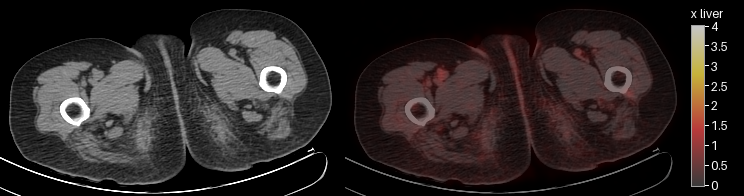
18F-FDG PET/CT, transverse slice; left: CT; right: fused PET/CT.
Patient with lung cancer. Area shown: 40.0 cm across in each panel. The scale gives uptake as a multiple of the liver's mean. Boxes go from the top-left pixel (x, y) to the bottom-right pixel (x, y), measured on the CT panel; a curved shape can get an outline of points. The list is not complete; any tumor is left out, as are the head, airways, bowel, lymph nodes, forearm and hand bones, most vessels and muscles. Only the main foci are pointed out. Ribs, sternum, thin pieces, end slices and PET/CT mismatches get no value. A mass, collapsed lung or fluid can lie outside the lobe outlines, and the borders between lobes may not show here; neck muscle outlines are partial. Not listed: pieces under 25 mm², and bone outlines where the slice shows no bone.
Level of the upper thighs, below the pelvic bones.
| Structure | Location | Uptake |
|---|---|---|
| left gluteus maximus | (263, 106) to (287, 134) | about 0.2 x liver |
| right gluteus maximus | (71, 134) to (129, 162) | about 0.2 x liver |
| left femur | (260, 66) to (286, 93) | about 0.2 x liver |
| right femur | (60, 97) to (89, 125) | about 0.2 x liver |